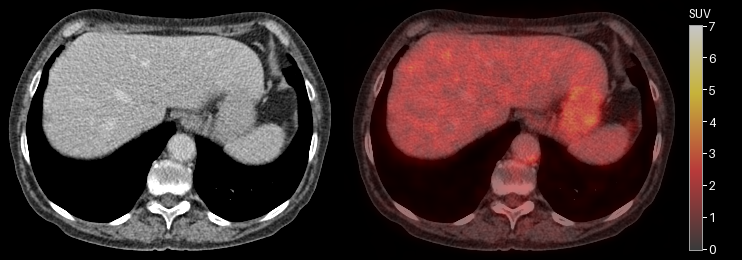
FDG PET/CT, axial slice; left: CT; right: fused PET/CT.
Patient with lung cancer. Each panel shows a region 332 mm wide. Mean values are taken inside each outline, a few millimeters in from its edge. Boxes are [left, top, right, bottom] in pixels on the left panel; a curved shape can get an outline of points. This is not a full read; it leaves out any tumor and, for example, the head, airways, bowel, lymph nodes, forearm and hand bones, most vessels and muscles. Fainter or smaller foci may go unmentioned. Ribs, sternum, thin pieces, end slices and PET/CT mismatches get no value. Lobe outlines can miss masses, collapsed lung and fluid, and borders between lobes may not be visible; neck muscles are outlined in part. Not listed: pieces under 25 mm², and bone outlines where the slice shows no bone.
Lower chest and upper abdomen.
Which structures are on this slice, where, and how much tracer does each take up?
Liver, [42, 33, 262, 159], SUVmean 2.0. Left lower lobe outline 290,66 300,71 311,111 311,139 300,181 288,198 268,212 248,219 227,219 216,215 199,195 193,179 198,159 196,140 206,140 227,159 244,168 263,168 277,162 289,150 301,125 298,89 286,76 286,69: SUVmean 0.4. Right lower lobe, outline 56,49 58,52 49,65 41,89 38,111 41,138 56,156 73,163 103,162 161,126 171,125 174,129 149,163 145,184 131,207 109,221 81,218 56,204 42,190 33,170 27,144 27,119 44,66, SUVmean 0.3. The spleen is at [226, 123, 286, 165], SUVmean 1.8. Stomach [204, 79, 259, 142]: SUVmean 2.7. The aorta is at [167, 134, 195, 161], SUVmean 1.6. Inferior vena cava, [132, 113, 152, 132], SUVmean 1.8. Left deep back muscles, [175, 214, 226, 239], SUVmean 0.8. Right deep back muscles, [116, 214, 163, 239], SUVmean 0.7. Vertebra: [148, 182, 187, 195] and outline 154,204 167,210 177,205 189,205 189,209 174,216 167,227 167,222 161,213 151,212 148,209. Right ribs at [30, 69, 40, 95] and [21, 133, 28, 161] and [50, 202, 71, 218] and [109, 214, 129, 224]. Left ribs: [306, 79, 314, 99] and [309, 133, 317, 158] and [263, 200, 288, 219] and [209, 213, 229, 224].